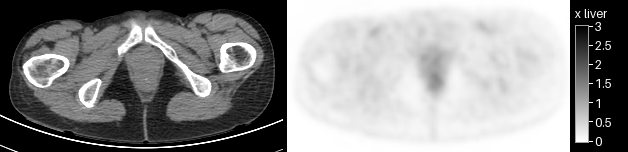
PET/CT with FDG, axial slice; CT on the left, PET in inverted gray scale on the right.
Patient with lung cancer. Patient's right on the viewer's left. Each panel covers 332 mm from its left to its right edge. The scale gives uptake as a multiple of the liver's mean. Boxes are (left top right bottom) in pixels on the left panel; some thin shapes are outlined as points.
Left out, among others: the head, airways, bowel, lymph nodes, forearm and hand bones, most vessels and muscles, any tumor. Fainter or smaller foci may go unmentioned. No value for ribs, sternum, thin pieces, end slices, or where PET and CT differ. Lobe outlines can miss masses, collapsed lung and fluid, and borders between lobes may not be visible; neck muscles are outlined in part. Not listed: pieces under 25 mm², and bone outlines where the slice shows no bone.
Pelvis.
Left gluteus maximus (169 84 236 121): about 0.3 x liver. Right gluteus maximus (37 91 124 121): about 0.3 x liver. Left iliopsoas muscle: (209 35 223 47). Right iliopsoas muscle, (57 36 78 55), about 0.3 x liver. Left ischium and pubis, outline 148,25 173,49 180,62 209,81 207,95 197,95 178,67 157,46 146,41 145,29, about 0.5 x liver. Right ischium, (78 78 100 107), about 0.5 x liver. The right pubis is at (118 21 141 54). The left femur is at (220 42 256 71), about 0.4 x liver. The right femur is at (24 54 69 87), about 0.3 x liver.